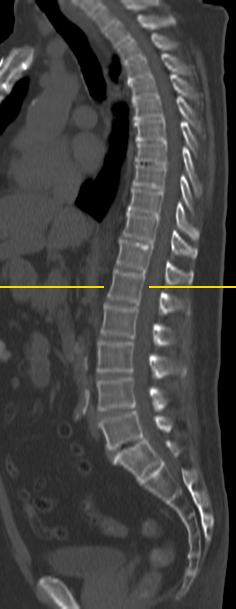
Sagittal CT along the spine; the yellow line, broken over the vertebra, marks the level of the next picture.
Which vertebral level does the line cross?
The line crosses the L1 vertebral body.
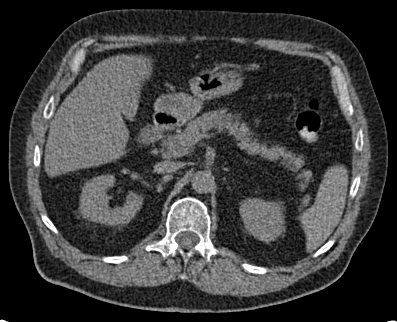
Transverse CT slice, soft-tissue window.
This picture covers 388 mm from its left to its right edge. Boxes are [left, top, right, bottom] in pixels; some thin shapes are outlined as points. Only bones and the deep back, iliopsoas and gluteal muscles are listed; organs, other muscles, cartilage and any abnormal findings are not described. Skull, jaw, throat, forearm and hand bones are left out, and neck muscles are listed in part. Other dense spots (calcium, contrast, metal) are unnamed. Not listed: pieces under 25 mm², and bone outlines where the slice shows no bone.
L1 vertebra: [146, 197, 219, 259]. The left 9th rib is at [356, 129, 362, 149]. The left 10th rib is at [351, 175, 359, 196]. The left 11th rib is at [316, 240, 333, 254]. Left 12th rib at [243, 264, 265, 273]. The right 9th rib is at [43, 97, 53, 117]. Right 10th rib: [34, 146, 39, 165]. Right 11th rib: [42, 215, 56, 231]. The right 12th rib is at [103, 257, 125, 262]. The left deep back muscles are at [193, 258, 278, 293]. The right deep back muscles are at [85, 255, 178, 283].